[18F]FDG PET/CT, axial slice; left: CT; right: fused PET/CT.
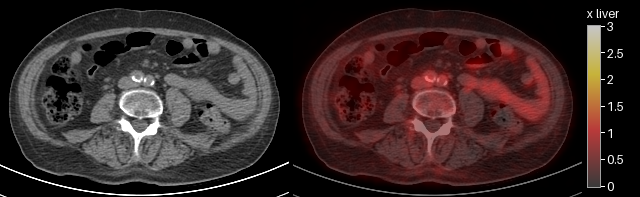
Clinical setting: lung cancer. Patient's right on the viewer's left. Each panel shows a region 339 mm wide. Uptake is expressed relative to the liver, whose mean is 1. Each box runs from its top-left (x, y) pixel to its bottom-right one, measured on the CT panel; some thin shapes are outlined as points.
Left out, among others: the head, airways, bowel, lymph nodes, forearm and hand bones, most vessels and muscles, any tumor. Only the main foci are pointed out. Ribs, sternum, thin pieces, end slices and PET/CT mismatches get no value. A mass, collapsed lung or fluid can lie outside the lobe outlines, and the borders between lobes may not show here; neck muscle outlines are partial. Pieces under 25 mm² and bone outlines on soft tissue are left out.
The slice passes through the abdomen.
Left common iliac artery: (144, 75) to (153, 85). Right common iliac artery: (131, 71) to (143, 82). The left deep back muscles are at (142, 135) to (187, 169), mean uptake 0.3 times the liver's. The right deep back muscles are at (85, 132) to (132, 167), mean uptake 0.4 times the liver's. The left psoas is at (166, 89) to (189, 125), mean uptake 0.3 times the liver's. Right psoas (91, 94) to (114, 122): mean uptake 0.4 times the liver's. The vertebra is at (119, 90) to (162, 153), mean uptake 0.6 times the liver's.